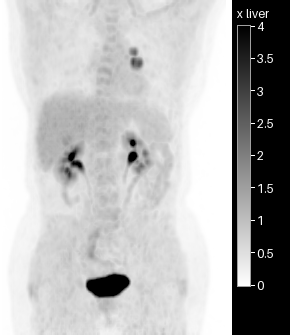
FDG PET of the trunk, maximum intensity projection, seen from the front, from the shoulders to the upper thighs; darker means more uptake.
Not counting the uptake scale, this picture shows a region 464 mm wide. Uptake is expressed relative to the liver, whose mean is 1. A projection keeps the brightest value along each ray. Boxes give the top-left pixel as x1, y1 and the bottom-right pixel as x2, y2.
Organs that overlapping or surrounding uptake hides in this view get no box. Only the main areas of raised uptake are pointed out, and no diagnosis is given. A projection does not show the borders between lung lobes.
Liver, x1=36 y1=92 x2=144 y2=173, projected value about 1.1 x the liver's mean. The spleen is at x1=127 y1=104 x2=173 y2=148, projected value about 0.8 x the liver's mean. The left kidney is at x1=118 y1=127 x2=155 y2=180, peak over 4 x liver, where the scale ends. The right kidney is at x1=50 y1=139 x2=87 y2=193, peak over 4 x liver, where the scale ends. Urinary bladder, x1=85 y1=272 x2=131 y2=300, peak over 4 x liver, where the scale ends.
There is a focus of increased uptake in the chest, left of the midline (peak uptake 3.0 times the liver's mean), at x1=129 y1=57 x2=143 y2=70. There is a focus of increased uptake in the chest, left of the midline (peak uptake 2.3 times the liver's mean), at x1=128 y1=47 x2=138 y2=56.